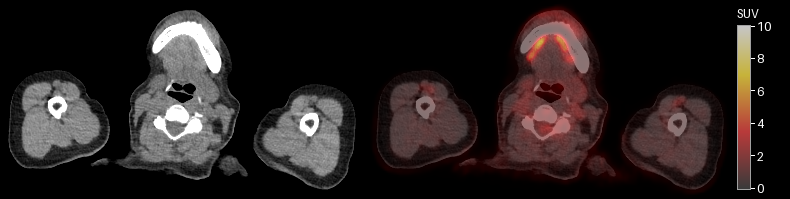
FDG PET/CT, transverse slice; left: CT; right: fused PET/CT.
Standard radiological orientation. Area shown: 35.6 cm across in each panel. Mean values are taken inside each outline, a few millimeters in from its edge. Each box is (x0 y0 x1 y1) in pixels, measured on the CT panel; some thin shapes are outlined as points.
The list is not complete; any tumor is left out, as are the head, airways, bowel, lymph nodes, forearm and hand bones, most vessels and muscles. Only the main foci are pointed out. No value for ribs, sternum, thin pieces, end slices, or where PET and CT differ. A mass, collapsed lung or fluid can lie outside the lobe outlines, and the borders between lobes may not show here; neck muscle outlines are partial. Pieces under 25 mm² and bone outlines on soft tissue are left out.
Level of the middle cervical spine.
The left humerus is at (300 112 317 135), SUVmean 0.7. Right humerus, (49 96 66 117), SUVmean 0.7. The cervical vertebrae (parts of two levels) are at (168 104 187 120) and (166 112 171 119) and (154 117 169 136) and (180 120 200 135) and (188 126 200 132).
There is a focus of increased uptake at the level of the middle of the neck, over 4 cm in front of the spine, near the midline (peak SUV 6.7 in this picture), at (160 37 177 59). There is a focus of increased uptake at the level of the middle of the neck, over 4 cm in front of the spine (peak SUV 5.7 in this picture), at (187 35 199 51).